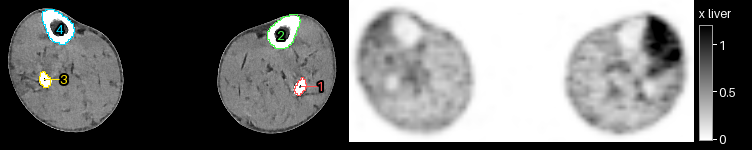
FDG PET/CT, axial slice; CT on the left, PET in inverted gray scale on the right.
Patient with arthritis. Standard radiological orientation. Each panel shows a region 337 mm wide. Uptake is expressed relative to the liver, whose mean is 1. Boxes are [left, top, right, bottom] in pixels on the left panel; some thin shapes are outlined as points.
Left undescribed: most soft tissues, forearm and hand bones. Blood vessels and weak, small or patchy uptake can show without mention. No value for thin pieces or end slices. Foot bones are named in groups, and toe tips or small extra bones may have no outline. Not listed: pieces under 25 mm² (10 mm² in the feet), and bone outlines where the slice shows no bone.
Lower legs.
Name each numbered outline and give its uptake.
1: left fibula
2: left tibia, mean uptake 0.1 times the liver's
3: right fibula
4: right tibia, mean uptake 0.1 times the liver's
An area of increased uptake lies in the left lower leg, next to the left tibia, covering [296, 16, 331, 74]; peak above 1.2 times the liver's mean, the top of the scale. A blood vessel, other physiologic uptake, inflammation or a lesion can look like this.